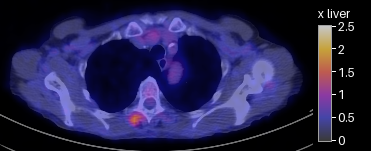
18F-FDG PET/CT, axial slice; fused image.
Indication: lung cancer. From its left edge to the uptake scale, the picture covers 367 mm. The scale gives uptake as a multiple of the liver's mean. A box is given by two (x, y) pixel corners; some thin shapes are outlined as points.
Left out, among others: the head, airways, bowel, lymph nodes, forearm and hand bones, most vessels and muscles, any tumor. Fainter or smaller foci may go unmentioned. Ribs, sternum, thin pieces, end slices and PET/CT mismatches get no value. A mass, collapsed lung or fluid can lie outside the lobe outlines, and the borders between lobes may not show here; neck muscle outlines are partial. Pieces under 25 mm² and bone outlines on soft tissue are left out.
The slice passes through the chest.
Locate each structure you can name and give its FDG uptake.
Left upper lobe (156, 37)-(219, 110): mean uptake 0.2 times the liver's. Right upper lobe (87, 41)-(159, 112): mean uptake 0.2 times the liver's. Left deep back muscles, (152, 114)-(173, 126), mean uptake 0.5 times the liver's. Right deep back muscles: (125, 113)-(145, 127). Left clavicle: (169, 18)-(186, 31). Right clavicle at (124, 22)-(141, 36). Left humerus, (249, 59)-(274, 86), mean uptake 0.3 times the liver's. The left scapula is at outline (246, 74) (261, 86) (261, 90) (245, 97) (249, 110) (242, 122) (236, 123) (235, 110) (224, 106) (214, 109) (195, 124) (202, 114) (225, 102) (242, 83), mean uptake 0.3 times the liver's. Right scapula, outline (51, 72) (66, 86) (76, 105) (98, 112) (107, 127) (96, 116) (81, 110) (73, 111) (70, 114) (72, 124) (67, 124) (59, 95) (45, 85) (45, 78), mean uptake 0.4 times the liver's. Sternum at (140, 19)-(148, 24) and (161, 17)-(166, 21). The vertebra is at (127, 81)-(164, 120). Right ribs: (105, 33)-(119, 42) and (80, 63)-(86, 76) and (83, 90)-(89, 99) and (94, 110)-(112, 118). Left ribs at (221, 62)-(227, 76) and (212, 91)-(219, 102) and (188, 110)-(205, 117).
Focal uptake in the right deep back muscles, at (131, 116)-(138, 122): peak uptake 1.7 times the liver's mean.